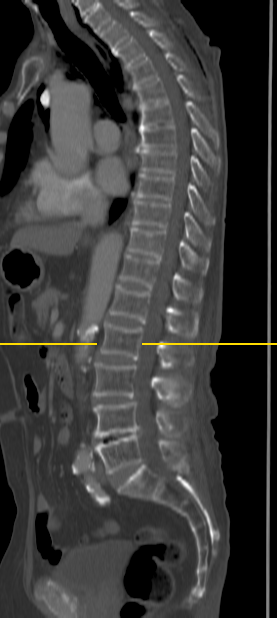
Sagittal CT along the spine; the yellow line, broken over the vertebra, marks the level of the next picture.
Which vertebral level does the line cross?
Level: L2.
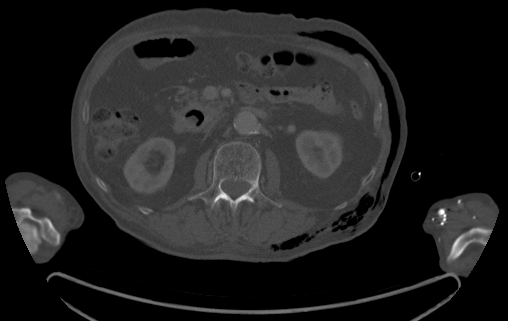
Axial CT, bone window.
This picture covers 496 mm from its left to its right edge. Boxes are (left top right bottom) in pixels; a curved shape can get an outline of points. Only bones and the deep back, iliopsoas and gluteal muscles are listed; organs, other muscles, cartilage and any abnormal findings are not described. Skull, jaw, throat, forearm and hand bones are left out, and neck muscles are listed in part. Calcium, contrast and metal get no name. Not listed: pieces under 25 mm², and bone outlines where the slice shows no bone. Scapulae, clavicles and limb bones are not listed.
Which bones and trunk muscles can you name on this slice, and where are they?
[{"structure": "L2 vertebra", "location": "(189 142 280 208)"}, {"structure": "left 10th rib", "location": "(374 102 380 125)"}, {"structure": "left 11th rib", "location": "(361 169 374 185)"}, {"structure": "left 12th rib", "location": "(334 202 345 209)"}, {"structure": "right 10th rib", "location": "(83 104 88 121)"}, {"structure": "right 11th rib", "location": "(97 178 106 191)"}, {"structure": "right 12th rib", "location": "(140 207 153 214)"}, {"structure": "left deep back muscles", "location": "(241 207 310 243)"}, {"structure": "right deep back muscles", "location": "(154 204 227 242)"}, {"structure": "left psoas", "location": "(266 153 277 191)"}, {"structure": "right psoas", "location": "(195 155 207 188)"}]